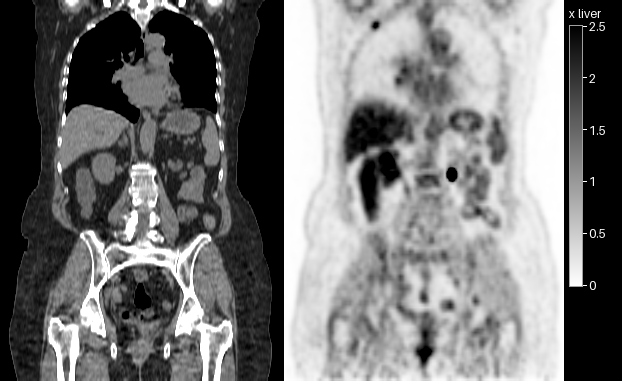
18F-FDG PET/CT, coronal slice; left: CT; right: PET, darker meaning more uptake.
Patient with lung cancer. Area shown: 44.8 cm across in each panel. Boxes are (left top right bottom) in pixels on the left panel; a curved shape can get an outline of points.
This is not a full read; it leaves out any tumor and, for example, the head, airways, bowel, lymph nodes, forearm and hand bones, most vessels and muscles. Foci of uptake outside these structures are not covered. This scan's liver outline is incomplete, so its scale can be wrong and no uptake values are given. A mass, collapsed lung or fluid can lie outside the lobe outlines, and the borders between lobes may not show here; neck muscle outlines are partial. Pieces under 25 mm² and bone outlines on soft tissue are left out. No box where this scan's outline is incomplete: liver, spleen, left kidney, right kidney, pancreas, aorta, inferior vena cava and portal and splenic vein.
The plane lies in the middle of the trunk.
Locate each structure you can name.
| Structure | Location |
|---|---|
| left adrenal | (163 134 166 140) |
| right adrenal | (119 141 127 146) |
| lower lobe of the left lung | (183 87 216 111) |
| lower lobe of the right lung | (66 75 138 121) |
| middle lobe of the right lung | (93 75 118 90) |
| upper lobe of the left lung | (150 12 215 96) |
| upper lobe of the right lung | (70 12 139 74) |
| stomach with its contents | (173 109 199 133) and (161 119 171 130) |
| heart muscle | (166 87 179 108) |
| left atrium | (128 75 165 105) |
| pulmonary artery | (115 66 143 80) and (150 53 165 65) |
| left gluteus medius | (195 244 230 318) |
| right gluteus medius | (48 237 87 318) |
| left gluteus minimus | (199 294 212 314) |
| right gluteus minimus | outline 85,284 88,284 88,289 83,297 80,308 78,308 77,311 73,311 72,314 67,314 66,318 62,318 62,315 65,314 67,309 70,309 76,300 80,299 |
| left psoas muscle | (158 178 177 236) |
| right psoas muscle | (110 187 127 224) |
| left iliac bone and acetabulum | (174 234 210 336) |
| left ischiopubic ramus and ischium | (163 344 169 355) |
| right iliac bone and acetabulum | (80 231 107 336) |
| right ischiopubic ramus and ischium | (111 344 116 358) |
| sacrum | (104 244 177 274) |
| left clavicle | (180 0 184 5) |
| right clavicle | (104 0 109 5) |
| left femur | (188 315 231 380) |
| right femur | (48 315 91 380) |
| left humerus | (207 0 221 5) |
| right humerus | (66 0 77 5) |
| vertebrae (parts of 7 levels) | (122 0 162 15) and (136 16 148 27) and (133 162 149 168) and (129 172 156 193) and (133 190 157 208) and (124 209 137 224) and (150 212 159 224) and (114 222 133 239) and (137 231 162 246) |
| right ribs | (117 3 120 8) and (130 12 132 15) and (87 25 94 30) and (73 37 77 46) and (67 53 71 61) and (64 69 68 74) and (62 78 66 86) and (63 94 66 102) and (62 112 65 127) and (58 137 60 146) and (57 162 60 171) |
| left ribs | (162 0 176 11) and (194 22 201 27) and (208 34 213 43) and (214 50 217 55) and (216 62 220 71) and (216 78 220 83) and (215 94 219 102) and (216 112 220 127) and (220 141 223 149) and (218 169 222 180) |